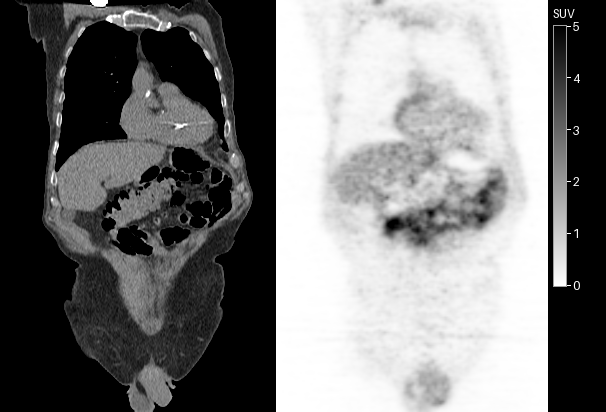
18F-FDG PET/CT, coronal view; left: CT; right: PET, darker meaning more uptake.
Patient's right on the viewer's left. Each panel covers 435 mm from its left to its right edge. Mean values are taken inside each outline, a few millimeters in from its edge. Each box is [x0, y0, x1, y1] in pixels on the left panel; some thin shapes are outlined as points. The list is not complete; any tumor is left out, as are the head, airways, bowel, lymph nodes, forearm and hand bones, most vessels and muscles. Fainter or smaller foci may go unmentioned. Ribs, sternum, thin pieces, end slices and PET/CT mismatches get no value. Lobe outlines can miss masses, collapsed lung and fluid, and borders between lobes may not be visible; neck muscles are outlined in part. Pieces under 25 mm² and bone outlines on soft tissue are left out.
The plane lies in the front part of the trunk.
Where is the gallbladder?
At [63, 210, 74, 220].
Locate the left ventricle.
At [191, 114, 207, 134].
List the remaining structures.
Pulmonary artery: [158, 82, 176, 91]
Liver: [58, 142, 165, 211]; mean SUV 1.7
Right ventricle: [145, 90, 196, 145]; mean SUV 1.2
Lower lobe of the right lung: [55, 155, 67, 169]
Upper lobe of the left lung: [141, 28, 223, 138] and [222, 144, 226, 149]; mean SUV 0.2
Aorta: [132, 66, 149, 95] and [149, 97, 153, 106]; mean SUV 1.3
Left ribs: [161, 22, 169, 29] and [189, 32, 195, 40] and [203, 51, 209, 59] and [214, 67, 220, 80] and [221, 96, 225, 106] and [224, 120, 228, 136]
Heart muscle: [178, 105, 213, 141]; mean SUV 1.2
Right ribs: [106, 13, 121, 23] and [78, 28, 84, 35] and [65, 49, 71, 55] and [60, 67, 66, 76] and [59, 94, 64, 102] and [56, 114, 61, 126] and [53, 142, 58, 154] and [51, 172, 56, 183]
Stomach with its contents: [170, 148, 204, 166] and [134, 167, 159, 184]; mean SUV 0.5
Right atrium: [119, 94, 150, 139]; mean SUV 1.6
Upper lobe of the right lung: [64, 22, 135, 106]; mean SUV 0.2
Middle lobe of the right lung: [57, 97, 125, 154]; mean SUV 0.2
Sternum: [122, 9, 161, 29]
There is also increased uptake at [110, 217, 127, 231], [200, 215, 209, 222], [204, 191, 210, 203], [136, 227, 144, 233], [151, 210, 157, 216] and [130, 219, 135, 226] (brightest of these: peak above the display maximum of SUV 5), outside the named organs.